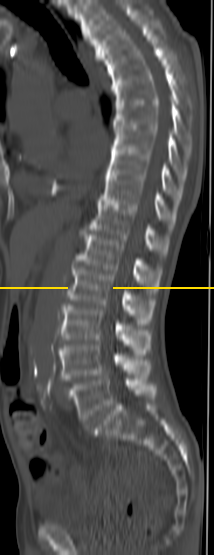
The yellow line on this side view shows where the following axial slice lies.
The line crosses the L2 vertebral body.
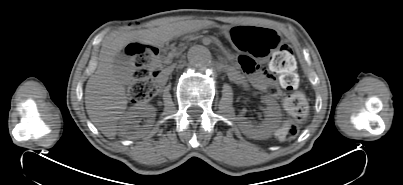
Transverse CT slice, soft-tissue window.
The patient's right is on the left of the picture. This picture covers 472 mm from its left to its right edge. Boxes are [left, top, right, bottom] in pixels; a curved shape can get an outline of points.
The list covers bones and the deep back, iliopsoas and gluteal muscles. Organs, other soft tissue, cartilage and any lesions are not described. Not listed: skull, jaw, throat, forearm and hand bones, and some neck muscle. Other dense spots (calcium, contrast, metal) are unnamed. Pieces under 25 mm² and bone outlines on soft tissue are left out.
Anatomy:
- Part of L1: [190, 136, 197, 146] and [183, 120, 188, 127] and [202, 120, 206, 128]
- L2: outline 185,74 198,74 208,81 214,91 210,103 211,111 230,124 219,119 209,130 202,117 204,110 197,104 186,108 187,116 182,121 180,130 177,130 174,118 162,121 178,112 177,85 180,77
- Left rib 10: [316, 98, 320, 110]
- Left rib 11: [298, 131, 308, 141]
- Left rib 12: [270, 147, 278, 149]
- Right rib 10: [77, 84, 81, 98]
- Right rib 11: [87, 122, 96, 133]
- Right rib 12: [122, 141, 130, 144]
- Right humerus: [18, 100, 49, 137]
- Left paraspinal muscles: [202, 127, 261, 163]
- Right paraspinal muscles: [132, 129, 188, 161]
- Left psoas muscle: [218, 86, 233, 115]
- Right psoas muscle: [163, 91, 174, 113]